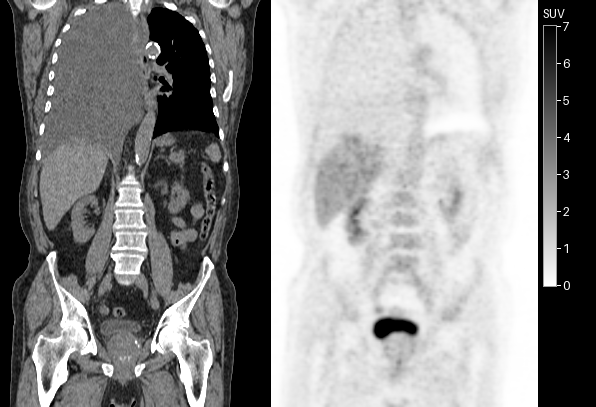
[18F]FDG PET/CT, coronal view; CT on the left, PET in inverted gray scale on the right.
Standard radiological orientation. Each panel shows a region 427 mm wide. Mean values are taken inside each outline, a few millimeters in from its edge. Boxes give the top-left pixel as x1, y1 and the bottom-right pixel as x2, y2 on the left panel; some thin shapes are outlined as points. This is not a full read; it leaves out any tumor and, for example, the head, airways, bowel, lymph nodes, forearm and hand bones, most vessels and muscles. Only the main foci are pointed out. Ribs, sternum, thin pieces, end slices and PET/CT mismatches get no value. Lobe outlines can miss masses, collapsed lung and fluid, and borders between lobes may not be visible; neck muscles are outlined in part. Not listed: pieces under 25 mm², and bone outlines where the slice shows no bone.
The plane lies in the back part of the trunk.
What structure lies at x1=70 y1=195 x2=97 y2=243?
Right kidney, SUVmean 2.6.
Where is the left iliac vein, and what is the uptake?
At x1=135 y1=274 x2=148 y2=290 and x1=150 y1=293 x2=158 y2=308; SUVmean 1.7.
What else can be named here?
Right iliopsoas: outline 109,197 111,197 111,243 107,249 104,263 94,282 89,287 87,297 81,301 61,284 59,278 74,276 82,285 88,284 86,255 100,224 103,210; SUVmean 1.2
Pulmonary artery: x1=154 y1=66 x2=172 y2=82
Aorta: x1=134 y1=107 x2=155 y2=162 and x1=145 y1=45 x2=158 y2=55; SUVmean 1.6
Right gluteus minimus: x1=40 y1=285 x2=61 y2=333; SUVmean 0.9
Sacrum: x1=119 y1=279 x2=130 y2=284
Left femur: x1=159 y1=324 x2=211 y2=406; SUVmean 0.7
Vertebrae (parts of 7 levels): x1=129 y1=0 x2=141 y2=8 and x1=133 y1=11 x2=138 y2=16 and x1=121 y1=167 x2=138 y2=183 and x1=115 y1=188 x2=142 y2=205 and x1=112 y1=210 x2=144 y2=228 and x1=112 y1=233 x2=146 y2=250 and x1=111 y1=253 x2=143 y2=273; SUVmean 2.0
Left ilium and acetabulum: outline 206,255 212,263 212,267 187,315 187,327 184,329 179,327 168,329 160,338 162,352 152,353 152,339 164,311 182,296 190,293 196,286 202,275 203,259; SUVmean 1.4
Portal and splenic vein: x1=169 y1=152 x2=176 y2=158
Left kidney: x1=167 y1=180 x2=189 y2=213; SUVmean 2.0
Right iliac vein: x1=98 y1=272 x2=110 y2=293; SUVmean 1.3
Right femur: x1=32 y1=324 x2=86 y2=406; SUVmean 0.7
Left ribs: x1=164 y1=2 x2=174 y2=8 and x1=185 y1=17 x2=193 y2=23 and x1=199 y1=30 x2=204 y2=37 and x1=205 y1=45 x2=209 y2=52 and x1=208 y1=60 x2=212 y2=67 and x1=210 y1=73 x2=214 y2=82 and x1=210 y1=88 x2=214 y2=97 and x1=213 y1=107 x2=217 y2=117 and x1=219 y1=129 x2=221 y2=140 and x1=224 y1=161 x2=226 y2=170 and x1=222 y1=199 x2=224 y2=202
Left lower lobe: x1=153 y1=66 x2=218 y2=136 and x1=154 y1=77 x2=156 y2=80; SUVmean 0.3
Left humerus: x1=208 y1=0 x2=230 y2=8; SUVmean 0.5
Left gluteus medius: x1=206 y1=272 x2=220 y2=333; SUVmean 0.7
Right inferior pubic (ischiopubic) ramus and ischium: x1=101 y1=364 x2=111 y2=376
Right gluteus medius: x1=26 y1=263 x2=48 y2=338; SUVmean 0.7
Stomach: x1=156 y1=137 x2=173 y2=145
Left iliopsoas: outline 145,195 148,195 152,204 154,224 158,232 162,234 168,251 171,270 170,290 174,291 180,283 191,281 199,272 199,278 195,286 177,301 166,301 163,294 159,292 150,271 147,237 149,227 145,222 145,210 147,209; SUVmean 1.0
Right ilium and acetabulum: outline 51,251 55,253 53,263 55,277 85,309 96,347 94,355 90,352 81,352 82,347 86,344 86,339 82,337 81,333 73,327 67,327 66,329 62,327 62,302 53,282 53,276 49,271 47,260; SUVmean 1.1
Left upper lobe: x1=147 y1=9 x2=207 y2=70; SUVmean 0.5
Right ribs: x1=95 y1=0 x2=105 y2=1 and x1=74 y1=9 x2=85 y2=14 and x1=63 y1=24 x2=69 y2=31 and x1=55 y1=39 x2=60 y2=46 and x1=53 y1=53 x2=56 y2=63 and x1=49 y1=71 x2=53 y2=80 and x1=48 y1=86 x2=52 y2=95 and x1=45 y1=101 x2=50 y2=112 and x1=39 y1=124 x2=43 y2=134 and x1=37 y1=150 x2=39 y2=158
Left inferior pubic (ischiopubic) ramus: x1=134 y1=364 x2=144 y2=376
Liver: x1=39 y1=139 x2=107 y2=230; SUVmean 2.3
Left scapula: x1=223 y1=71 x2=232 y2=100
Spleen: x1=204 y1=144 x2=220 y2=160; SUVmean 1.3
Right humerus: x1=30 y1=0 x2=56 y2=8; SUVmean 0.8
Pancreas: x1=172 y1=154 x2=183 y2=166; SUVmean 1.1
Urinary bladder: x1=100 y1=319 x2=140 y2=335; peak above SUV 7, the top of the scale
Left gluteus minimus: x1=191 y1=291 x2=204 y2=335; SUVmean 0.8
Increased uptake in or close to the right kidney lies at x1=80 y1=208 x2=87 y2=217, x1=82 y1=219 x2=84 y2=222 and x1=85 y1=229 x2=87 y2=233; highest among them: peak SUV 5.1 in this picture.